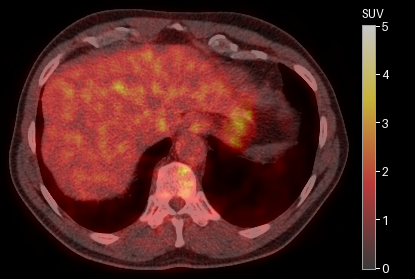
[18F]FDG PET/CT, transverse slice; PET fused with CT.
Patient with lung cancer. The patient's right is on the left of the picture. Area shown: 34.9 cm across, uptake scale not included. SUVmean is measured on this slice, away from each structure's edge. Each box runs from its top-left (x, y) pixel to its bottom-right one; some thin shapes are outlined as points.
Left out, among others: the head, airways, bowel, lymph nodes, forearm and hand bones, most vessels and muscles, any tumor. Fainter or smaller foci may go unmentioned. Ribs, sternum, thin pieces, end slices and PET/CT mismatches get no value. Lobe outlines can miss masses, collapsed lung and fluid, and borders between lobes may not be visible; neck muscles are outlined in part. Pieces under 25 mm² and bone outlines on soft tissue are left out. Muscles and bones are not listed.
Level of the lung bases and upper abdomen.
[{"structure": "liver", "location": "(41, 44) to (231, 199)", "uptake": "SUVmean about 1.8"}, {"structure": "left lower lobe", "location": "(203, 103) to (318, 226) and (212, 140) to (226, 153)", "uptake": "SUVmean about 0.4"}, {"structure": "right lower lobe", "location": "outline (166, 140) (169, 141) (166, 153) (152, 166) (142, 210) (132, 222) (118, 230) (96, 231) (76, 222) (56, 202) (42, 179) (39, 160) (62, 197) (72, 203) (96, 206) (108, 203) (129, 193) (141, 176) (144, 157) and (36, 107) to (40, 143)", "uptake": "SUVmean about 0.5"}, {"structure": "left upper lobe", "location": "(280, 64) to (315, 103)"}, {"structure": "spleen", "location": "(250, 143) to (288, 162)"}, {"structure": "stomach", "location": "(221, 110) to (243, 143)"}, {"structure": "aorta", "location": "(175, 134) to (206, 163)", "uptake": "SUVmean about 1.5"}, {"structure": "inferior vena cava", "location": "(150, 126) to (163, 136)"}]